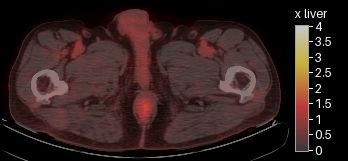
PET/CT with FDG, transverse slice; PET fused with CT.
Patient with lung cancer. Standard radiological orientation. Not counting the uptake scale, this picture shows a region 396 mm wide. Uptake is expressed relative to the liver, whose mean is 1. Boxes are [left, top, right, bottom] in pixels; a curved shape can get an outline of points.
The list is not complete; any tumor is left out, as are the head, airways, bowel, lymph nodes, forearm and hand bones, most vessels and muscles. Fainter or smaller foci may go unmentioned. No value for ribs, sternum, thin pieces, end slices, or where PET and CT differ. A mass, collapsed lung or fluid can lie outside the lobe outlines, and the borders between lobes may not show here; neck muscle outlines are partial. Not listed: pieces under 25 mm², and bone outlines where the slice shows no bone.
Level of the upper thighs, below the pelvic bones.
[{"structure": "left gluteus maximus", "location": "[167, 104, 258, 141]", "uptake": "mean uptake 0.2 times the liver's"}, {"structure": "right gluteus maximus", "location": "[39, 106, 120, 139]", "uptake": "mean uptake 0.3 times the liver's"}, {"structure": "left femur", "location": "[220, 66, 255, 100]", "uptake": "mean uptake 0.3 times the liver's"}, {"structure": "right femur", "location": "[31, 69, 67, 100]", "uptake": "mean uptake 0.4 times the liver's"}]